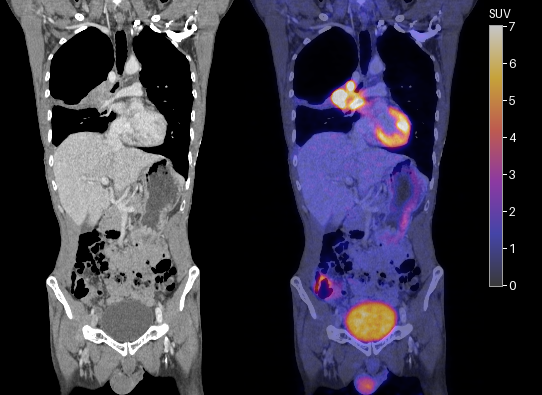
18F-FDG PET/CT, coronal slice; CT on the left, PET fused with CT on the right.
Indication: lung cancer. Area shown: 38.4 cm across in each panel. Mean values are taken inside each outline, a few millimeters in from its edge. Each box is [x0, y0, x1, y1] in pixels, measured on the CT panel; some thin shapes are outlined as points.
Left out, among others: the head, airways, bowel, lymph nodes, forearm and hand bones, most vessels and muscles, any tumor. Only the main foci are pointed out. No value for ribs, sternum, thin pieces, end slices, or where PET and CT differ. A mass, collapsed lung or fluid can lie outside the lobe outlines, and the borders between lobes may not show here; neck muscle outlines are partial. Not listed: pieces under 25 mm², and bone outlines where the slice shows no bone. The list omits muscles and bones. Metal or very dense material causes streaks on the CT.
The plane lies in the middle of the trunk.
Urinary bladder at [128, 332, 136, 337]. The gallbladder is at [82, 219, 92, 231]. The liver is at [54, 132, 161, 225], SUVmean about 1.4. Left lower lobe outline 161,144 187,150 187,175 185,177 174,168 174,163 168,156 146,151 139,147 154,147: SUVmean about 0.3. The right lower lobe is at [52, 106, 114, 145], SUVmean about 0.4. The right middle lobe is at outline 92,87 86,92 85,100 95,109 104,112 103,115 107,117 103,121 89,115 84,108 77,107 82,100 80,91. Left upper lobe [133, 26, 192, 149]: SUVmean about 0.2. The right upper lobe is at [50, 27, 112, 107], SUVmean about 0.1. Pancreas, [106, 204, 122, 225] and [124, 194, 142, 212], SUVmean about 1.2. The spleen is at [177, 176, 183, 184]. The stomach is at [141, 157, 178, 229], SUVmean about 1.5. Myocardium outline 147,109 161,112 167,121 166,135 159,145 139,145 133,138 134,127 138,137 143,142 157,142 161,137 163,130 162,120 154,113 147,111: peak SUV 6.7 in this picture. The left atrium is at [116, 102, 128, 113] and [133, 116, 138, 125]. Right atrium [113, 116, 131, 137]: SUVmean about 1.5. Left ventricle, [135, 110, 162, 141], SUVmean about 3.6. Aorta, [125, 61, 138, 73] and [130, 101, 142, 109], SUVmean about 1.1. The left external iliac or femoral artery is at [158, 301, 162, 309]. Right external iliac artery at [90, 308, 93, 313]. Left external iliac or femoral vein: [155, 307, 161, 322]. Right external iliac or femoral vein: [91, 314, 96, 326]. The inferior vena cava is at [105, 122, 121, 145], SUVmean about 1.2. Portal and splenic vein at [80, 176, 109, 184] and [116, 198, 133, 210]. Pulmonary artery [115, 82, 140, 96]: SUVmean about 1.5.
On PET there is increased uptake at [102, 310, 150, 340], in or next to the urinary bladder (peak SUV 6.6 in this picture).
There is a focus of increased uptake in the region below the hip bones, near the midline (peak SUV 4.5 in this picture), at [121, 384, 126, 388].
There is increased uptake outside the named organs at [74, 276, 79, 280] and [71, 284, 73, 289] (brightest of these: peak SUV 4.9 in this picture). Uptake is also increased at [102, 302, 150, 319] (peak SUV 6.4 in this picture).